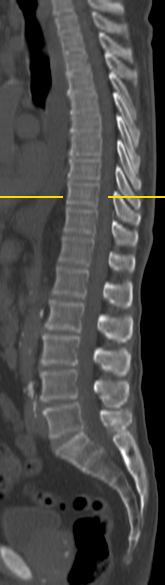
Sagittal CT along the spine; the yellow line, broken over the vertebra, marks the level of the next picture.
The line runs through the body of T10.
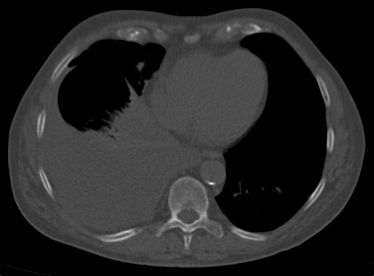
CT, axial slice, bone window.
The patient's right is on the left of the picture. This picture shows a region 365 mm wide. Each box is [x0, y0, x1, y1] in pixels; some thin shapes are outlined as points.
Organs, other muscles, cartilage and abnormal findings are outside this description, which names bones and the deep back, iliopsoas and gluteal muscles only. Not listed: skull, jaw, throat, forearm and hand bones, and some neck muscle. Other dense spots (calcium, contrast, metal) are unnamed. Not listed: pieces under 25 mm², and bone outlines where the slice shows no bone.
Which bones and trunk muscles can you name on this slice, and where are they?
| Structure | Location |
|---|---|
| part of T9 | [184, 235, 192, 246] |
| T10 vertebra | [156, 178, 223, 237] |
| left 7th rib | [316, 76, 329, 106] |
| left 8th rib | [327, 128, 333, 152] |
| left 9th rib | [304, 179, 324, 211] |
| left 10th rib | [230, 225, 264, 240] |
| right 7th rib | [51, 53, 73, 81] |
| right 8th rib | [37, 112, 44, 138] |
| right 9th rib | [39, 168, 53, 198] |
| right 10th rib | [99, 229, 141, 241] |
| left deep back muscles | [193, 233, 243, 254] |
| right deep back muscles | [131, 232, 181, 254] |